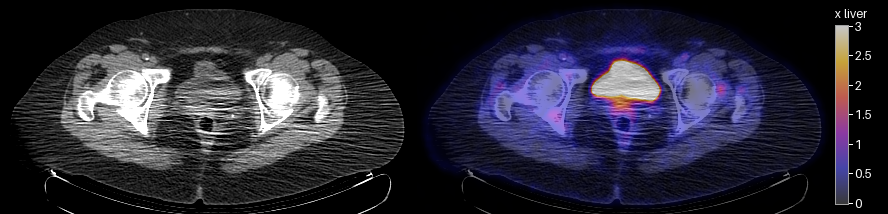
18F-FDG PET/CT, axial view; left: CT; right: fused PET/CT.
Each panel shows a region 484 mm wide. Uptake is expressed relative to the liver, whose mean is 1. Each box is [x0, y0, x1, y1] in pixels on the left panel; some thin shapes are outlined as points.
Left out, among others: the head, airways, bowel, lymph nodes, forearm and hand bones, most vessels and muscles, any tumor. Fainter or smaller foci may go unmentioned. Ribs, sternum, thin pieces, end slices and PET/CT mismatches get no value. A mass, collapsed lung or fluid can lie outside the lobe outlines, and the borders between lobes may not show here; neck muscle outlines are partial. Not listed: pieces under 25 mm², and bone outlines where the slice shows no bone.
Pelvic level.
| Structure | Location | Uptake |
|---|---|---|
| urinary bladder | [177, 61, 239, 102] | peak above 3 times the liver's mean, the top of the scale |
| left external iliac or femoral artery | [264, 53, 271, 60] | - |
| right external iliac or femoral artery | [142, 53, 148, 59] | - |
| left external iliac or femoral vein | [256, 57, 264, 66] | - |
| right external iliac or femoral vein | [149, 57, 157, 65] | - |
| left gluteus maximus | outline 334,117 339,122 337,128 321,140 254,169 229,172 225,168 227,160 244,149 296,127 321,123 | mean uptake 0.3 times the liver's |
| right gluteus maximus | [65, 116, 176, 168] | mean uptake 0.3 times the liver's |
| right gluteus medius | [74, 87, 77, 97] | - |
| left iliopsoas | [268, 53, 300, 71] | mean uptake 0.4 times the liver's |
| right iliopsoas | [115, 51, 142, 67] | mean uptake 0.6 times the liver's |
| left hip bone around the acetabulum | outline 259,69 271,71 271,76 263,86 264,98 291,109 285,119 264,132 259,130 261,114 256,93 246,79 247,72 | mean uptake 0.5 times the liver's |
| right acetabulum, superior pubic ramus and ischium | outline 143,69 169,72 169,78 154,89 146,116 147,134 137,130 118,112 143,99 147,87 141,74 | mean uptake 0.8 times the liver's |
| left femur | [262, 72, 302, 110] and [316, 96, 326, 119] | mean uptake 0.3 times the liver's |
| right femur | [78, 70, 147, 120] | mean uptake 0.5 times the liver's |